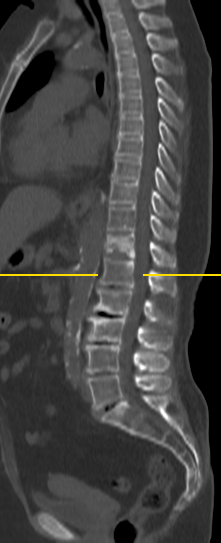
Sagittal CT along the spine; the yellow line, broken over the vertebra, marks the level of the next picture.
Level: L1.
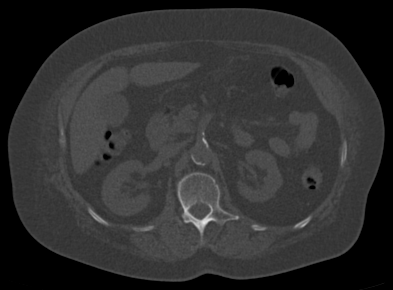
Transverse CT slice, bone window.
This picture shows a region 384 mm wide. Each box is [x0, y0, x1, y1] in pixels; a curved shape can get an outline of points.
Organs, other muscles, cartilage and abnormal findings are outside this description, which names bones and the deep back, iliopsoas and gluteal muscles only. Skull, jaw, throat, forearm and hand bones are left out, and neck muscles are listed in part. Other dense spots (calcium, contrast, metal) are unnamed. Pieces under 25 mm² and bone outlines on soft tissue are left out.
| Structure | Location |
|---|---|
| L1 vertebra | [177, 173, 238, 235] |
| left 10th rib | [341, 141, 346, 167] |
| left 11th rib | [293, 217, 309, 228] |
| left 12th rib | [252, 225, 264, 230] |
| right 10th rib | [59, 129, 64, 145] |
| right 11th rib | [88, 209, 109, 225] |
| right 12th rib | [133, 226, 154, 230] |
| left deep back muscles | [208, 223, 267, 256] |
| right deep back muscles | [136, 226, 197, 259] |
| right psoas | [165, 191, 174, 213] |